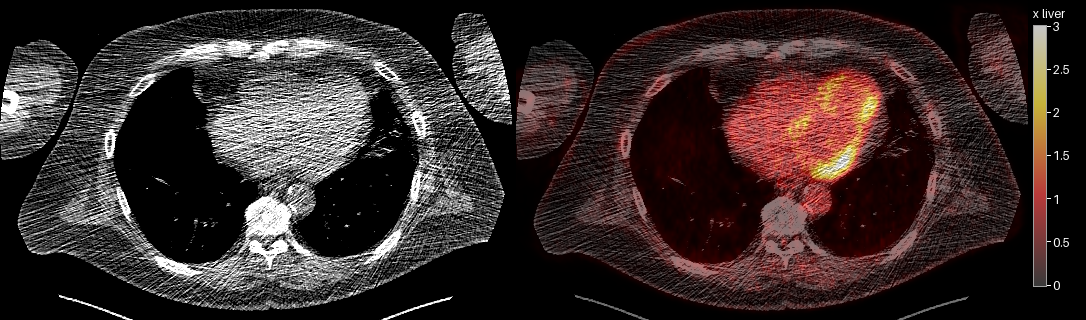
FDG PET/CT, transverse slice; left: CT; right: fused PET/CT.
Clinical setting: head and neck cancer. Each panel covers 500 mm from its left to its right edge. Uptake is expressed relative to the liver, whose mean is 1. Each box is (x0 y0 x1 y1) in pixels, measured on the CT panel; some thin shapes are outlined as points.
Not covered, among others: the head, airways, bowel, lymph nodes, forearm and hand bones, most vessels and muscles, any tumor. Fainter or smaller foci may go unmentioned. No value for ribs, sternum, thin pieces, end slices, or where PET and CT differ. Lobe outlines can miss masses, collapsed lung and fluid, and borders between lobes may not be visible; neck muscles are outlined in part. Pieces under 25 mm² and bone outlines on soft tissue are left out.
Thoracic level.
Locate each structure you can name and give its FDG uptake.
[{"structure": "left lower lobe", "location": "(298 134 415 256)", "uptake": "mean uptake 0.2 times the liver's"}, {"structure": "right lower lobe", "location": "(115 134 255 262)", "uptake": "mean uptake 0.2 times the liver's"}, {"structure": "right middle lobe", "location": "(121 68 208 149)", "uptake": "mean uptake 0.1 times the liver's"}, {"structure": "left upper lobe", "location": "(356 84 406 159)", "uptake": "mean uptake 0.2 times the liver's"}, {"structure": "myocardium", "location": "outline 333,73 348,73 364,84 370,97 367,119 344,162 327,176 309,179 300,174 297,167 311,169 321,166 336,153 353,128 359,112 359,90 347,82 333,83 319,93 298,122 285,130 278,145 272,132 303,93", "uptake": "mean uptake 1.4 times the liver's"}, {"structure": "left atrium", "location": "(254 149 295 173)"}, {"structure": "right atrium", "location": "(211 103 270 160)", "uptake": "mean uptake 0.9 times the liver's"}, {"structure": "left ventricle", "location": "(279 83 359 168)", "uptake": "mean uptake 1.2 times the liver's"}, {"structure": "right ventricle", "location": "(239 70 324 134)", "uptake": "mean uptake 0.9 times the liver's"}, {"structure": "aorta", "location": "(287 187 315 216)", "uptake": "mean uptake 0.8 times the liver's"}, {"structure": "left deep back muscles", "location": "(274 254 325 284)", "uptake": "mean uptake 0.5 times the liver's"}, {"structure": "right deep back muscles", "location": "(214 255 265 284)", "uptake": "mean uptake 0.4 times the liver's"}, {"structure": "right humerus", "location": "(1 90 19 114)", "uptake": "mean uptake 0.3 times the liver's"}, {"structure": "sternum", "location": "(251 51 264 57)"}, {"structure": "vertebrae (parts of two levels)", "location": "(248 199 286 234) and (273 240 284 245) and (251 241 260 246) and (249 246 286 264)"}, {"structure": "right ribs", "location": "(131 74 152 95) and (105 130 114 156) and (117 188 129 217) and (156 256 197 274)"}, {"structure": "left ribs", "location": "(376 66 397 79) and (413 111 423 135) and (411 171 419 199) and (366 231 399 261) and (287 232 311 257)"}]